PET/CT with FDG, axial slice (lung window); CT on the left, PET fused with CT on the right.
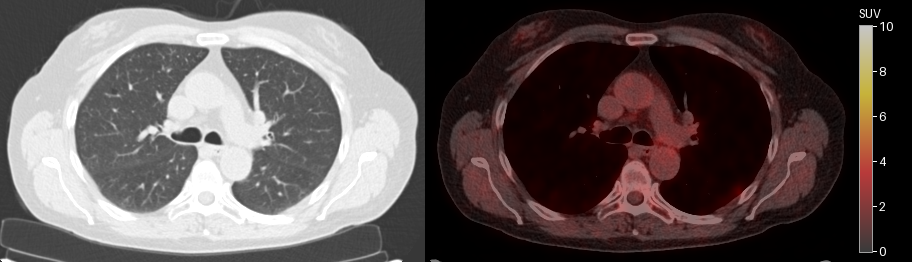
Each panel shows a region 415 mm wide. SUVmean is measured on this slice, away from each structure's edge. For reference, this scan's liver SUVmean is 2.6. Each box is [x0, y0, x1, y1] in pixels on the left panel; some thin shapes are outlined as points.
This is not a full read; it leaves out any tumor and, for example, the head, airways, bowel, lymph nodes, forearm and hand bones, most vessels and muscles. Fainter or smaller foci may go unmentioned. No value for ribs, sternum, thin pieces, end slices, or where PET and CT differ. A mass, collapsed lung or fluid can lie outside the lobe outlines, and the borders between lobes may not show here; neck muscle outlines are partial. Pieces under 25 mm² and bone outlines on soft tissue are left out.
The slice passes through the chest.
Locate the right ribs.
At [97, 45, 131, 77] and [67, 101, 77, 127] and [70, 153, 85, 181] and [171, 182, 191, 205] and [100, 201, 136, 220].
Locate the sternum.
At [197, 33, 227, 44].
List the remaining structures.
Left scapula: outline 366,152 374,152 375,156 361,164 360,174 353,185 328,206 323,218 319,218 330,201 355,179 360,156
Right lower lobe: [90, 145, 197, 212]; SUVmean 0.6, well below the liver
Left lower lobe: [232, 158, 323, 214]; SUVmean 0.6, well below the liver
Right upper lobe: [75, 42, 208, 174]; SUVmean 0.5, well below the liver
Left upper lobe: [221, 47, 340, 177]; SUVmean 0.5, well below the liver
Right scapula: outline 46,157 52,157 58,162 65,187 76,203 89,214 91,222 64,190 58,171 43,162
Pulmonary artery: [223, 101, 253, 144]; SUVmean 1.6, below the liver
Left deep back muscles: [210, 215, 243, 235]; SUVmean 0.9
Right deep back muscles: [163, 213, 200, 234]; SUVmean 1.0
Vertebrae (parts of two levels): [194, 161, 220, 181] and outline 194,176 200,184 220,182 220,198 243,216 242,223 219,211 208,214 187,211 170,220 170,210 194,194; SUVmean 1.6
Left ribs: [334, 87, 343, 109] and [338, 138, 348, 163] and outline 226,184 231,196 248,210 267,216 285,216 291,220 283,223 249,220 224,199 and [309, 185, 326, 203]
Aorta: [186, 73, 225, 107] and [220, 147, 251, 180]; SUVmean 1.8, below the liver